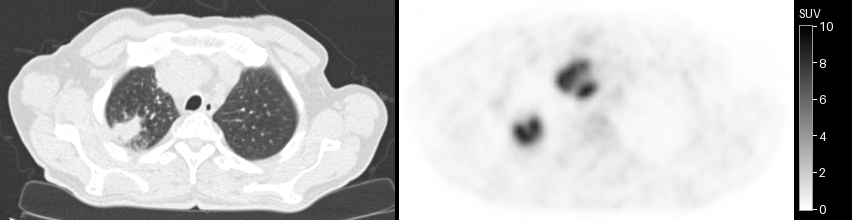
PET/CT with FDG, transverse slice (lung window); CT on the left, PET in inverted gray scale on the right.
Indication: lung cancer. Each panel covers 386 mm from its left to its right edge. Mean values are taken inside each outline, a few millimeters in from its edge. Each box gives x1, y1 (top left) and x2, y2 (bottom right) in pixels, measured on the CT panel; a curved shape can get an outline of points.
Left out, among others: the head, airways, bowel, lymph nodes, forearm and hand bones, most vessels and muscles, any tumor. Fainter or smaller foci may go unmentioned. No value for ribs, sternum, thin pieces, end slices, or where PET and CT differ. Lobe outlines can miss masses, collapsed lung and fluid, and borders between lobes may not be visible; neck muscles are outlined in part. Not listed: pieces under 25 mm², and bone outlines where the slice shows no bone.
Chest.
[{"structure": "upper lobe of the left lung", "location": "x1=212 y1=66 x2=297 y2=159", "uptake": "mean SUV 0.3"}, {"structure": "upper lobe of the right lung", "location": "x1=106 y1=66 x2=179 y2=148", "uptake": "mean SUV 0.4"}, {"structure": "left paraspinal muscles", "location": "x1=200 y1=160 x2=229 y2=186", "uptake": "mean SUV 0.8"}, {"structure": "right paraspinal muscles", "location": "x1=158 y1=157 x2=188 y2=184", "uptake": "mean SUV 0.7"}, {"structure": "left scapula", "location": "outline 326,138 337,140 339,146 324,151 316,166 295,181 292,192 300,198 298,201 286,201 279,192 271,189 246,189 253,183 277,186 310,168 318,160 321,143", "uptake": "mean SUV 0.8"}, {"structure": "right scapula", "location": "outline 57,124 76,128 84,154 95,165 105,170 108,160 120,161 141,179 146,188 143,190 127,172 112,165 116,175 103,177 101,192 93,194 87,191 91,170 75,145 56,135", "uptake": "mean SUV 0.7"}, {"structure": "sternum", "location": "x1=169 y1=30 x2=228 y2=53"}, {"structure": "vertebrae (parts of two levels)", "location": "x1=178 y1=113 x2=214 y2=139 and x1=176 y1=143 x2=188 y2=149 and x1=203 y1=145 x2=212 y2=150 and outline 176,147 186,148 190,153 214,150 195,167 194,181 190,181 189,163 and x1=160 y1=153 x2=174 y2=162 and x1=215 y1=157 x2=228 y2=169", "uptake": "mean SUV 1.7"}, {"structure": "right ribs", "location": "x1=127 y1=33 x2=172 y2=65 and x1=93 y1=82 x2=111 y2=121 and x1=139 y1=130 x2=177 y2=161 and x1=107 y1=143 x2=128 y2=159"}, {"structure": "left ribs", "location": "x1=225 y1=33 x2=266 y2=65 and x1=283 y1=73 x2=302 y2=110 and x1=281 y1=133 x2=303 y2=161 and outline 216,135 220,135 219,142 225,149 257,168 259,172 231,166 214,143"}]
Focal uptake in the right lung field, in or next to the upper lobe of the right lung, at x1=112 y1=114 x2=144 y2=148: SUV up to 8.7 here. A focus of increased uptake lies in the chest, right of the midline, next to the upper lobe of the right lung, at x1=155 y1=57 x2=200 y2=101; SUV up to 8.6 here.